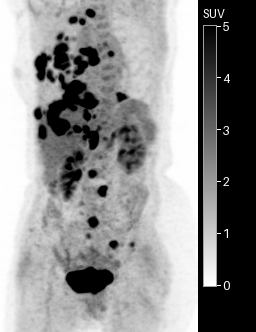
MIP of an FDG PET scan, seen from 25° left of the front (left anterior oblique), from the shoulders to the upper thighs; darker means more uptake.
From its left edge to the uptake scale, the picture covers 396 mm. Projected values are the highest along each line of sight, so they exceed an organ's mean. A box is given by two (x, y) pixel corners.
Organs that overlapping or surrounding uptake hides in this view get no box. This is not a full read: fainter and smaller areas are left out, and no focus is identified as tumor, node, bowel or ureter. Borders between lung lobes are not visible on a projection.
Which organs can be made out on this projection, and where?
| Structure | Location | Uptake |
|---|---|---|
| spleen | (117, 98)-(157, 147) | projected value about SUV 2.4 |
| left kidney | (111, 122)-(150, 177) | peak above SUV 5, the top of the scale |
| right kidney | (53, 142)-(93, 204) | peak above SUV 5, the top of the scale |
| urinary bladder | (64, 264)-(115, 295) | peak above SUV 5, the top of the scale |
Increased uptake in the chest, near the midline covers (72, 45)-(101, 76) (peak above SUV 5, the top of the scale). An area of increased uptake lies in the chest, right of the midline, covering (43, 72)-(100, 122); peak above SUV 5, the top of the scale. A focus of increased uptake lies over the spine, at (87, 125)-(102, 150); peak above SUV 5, the top of the scale. There is a focus of increased uptake over the spine (peak above SUV 5, the top of the scale), at (96, 185)-(108, 197). A focus of increased uptake lies in the lower neck or upper chest, right of the midline, at (84, 8)-(96, 18); peak above SUV 5, the top of the scale. A focus of increased uptake lies in the chest, right of the midline, at (52, 41)-(69, 56); peak above SUV 5, the top of the scale.
Further areas of uptake project over the abdomen or pelvis at (47, 117)-(71, 136), (37, 124)-(46, 139), (33, 107)-(41, 120) and (70, 124)-(81, 132); brightest of these: peak above SUV 5, the top of the scale.